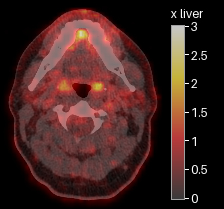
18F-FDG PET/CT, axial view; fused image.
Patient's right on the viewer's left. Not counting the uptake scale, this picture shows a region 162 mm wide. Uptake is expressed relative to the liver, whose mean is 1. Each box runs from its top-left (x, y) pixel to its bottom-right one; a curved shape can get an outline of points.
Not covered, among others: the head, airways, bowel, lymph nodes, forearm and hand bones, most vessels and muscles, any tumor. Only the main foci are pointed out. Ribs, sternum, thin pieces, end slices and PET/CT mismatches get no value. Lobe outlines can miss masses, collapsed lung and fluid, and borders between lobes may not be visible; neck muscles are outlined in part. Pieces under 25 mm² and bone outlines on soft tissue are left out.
Level of the upper cervical spine.
Outlined structures:
Cervical vertebra: outline (80, 101) (87, 103) (91, 109) (104, 110) (104, 118) (98, 128) (94, 129) (94, 119) (90, 115) (69, 114) (65, 119) (65, 126) (60, 122) (55, 107) (61, 104) (65, 113)
A focus of increased uptake lies at the level of the upper neck, over 4 cm in front of the spine, near the midline, at (75, 29) to (88, 41); peak uptake 2.7 times the liver's mean. Focal uptake at the level of the upper neck, left of the midline, in front of the spine, at (92, 82) to (102, 90): peak uptake 2.3 times the liver's mean. Focal uptake at the level of the upper neck, right of the midline, in front of the spine, at (59, 80) to (69, 89): peak uptake 1.8 times the liver's mean.